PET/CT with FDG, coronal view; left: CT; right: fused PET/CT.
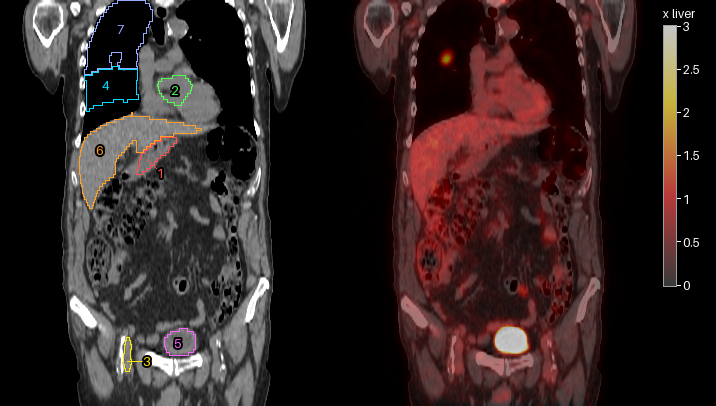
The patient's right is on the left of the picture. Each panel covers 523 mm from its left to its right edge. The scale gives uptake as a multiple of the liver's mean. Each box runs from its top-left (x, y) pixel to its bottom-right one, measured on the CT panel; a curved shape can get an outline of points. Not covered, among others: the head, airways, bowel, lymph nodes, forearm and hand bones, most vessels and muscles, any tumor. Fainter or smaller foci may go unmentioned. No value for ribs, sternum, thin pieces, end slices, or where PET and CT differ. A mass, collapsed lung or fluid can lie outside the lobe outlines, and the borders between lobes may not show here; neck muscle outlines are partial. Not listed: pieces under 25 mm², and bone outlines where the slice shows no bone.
The plane lies in the middle of the trunk.
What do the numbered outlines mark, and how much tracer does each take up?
1: stomach with its contents, about 0.6 x liver
2: left atrium, about 0.8 x liver
3: right external iliac or femoral vein
4: middle lobe of the right lung, about 0.1 x liver
5: bladder, peak above the display maximum of 3 x liver
6: liver, mean uptake on this slice 0.9 times the whole liver's mean
7: upper lobe of the right lung, about 0.1 x liver
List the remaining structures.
Lower lobe of the left lung: (245, 125) to (256, 136)
Lower lobe of the right lung: (83, 100) to (138, 136); about 0.1 x liver
Upper lobe of the left lung: (177, 0) to (253, 124); about 0.1 x liver
Pancreas: (176, 166) to (196, 180)
Heart muscle: outline (197, 81) (204, 81) (205, 84) (210, 84) (219, 106) (216, 118) (213, 118) (212, 121) (206, 121) (205, 124) (190, 124) (189, 121) (183, 121) (177, 111) (177, 109) (180, 109) (185, 116) (190, 116) (191, 119) (202, 119) (210, 111) (207, 94) (204, 90) (199, 90) (198, 86) (194, 86); about 0.8 x liver
Right atrium: (140, 84) to (168, 115); about 0.6 x liver
Left ventricle: (179, 87) to (209, 118); about 0.8 x liver
Aorta: (168, 19) to (186, 33); about 0.6 x liver
Left femoral artery: (220, 353) to (226, 374)
Left external iliac or femoral artery: (216, 331) to (220, 346)
Right external iliac or femoral artery: (116, 331) to (127, 374)
Left external iliac or femoral vein: (210, 337) to (219, 374)
IVC: (146, 112) to (149, 115)
Portal or splenic vein: (131, 141) to (135, 146)
Pulmonary artery: (154, 47) to (182, 71); about 0.6 x liver
Left gluteus minimus: (254, 303) to (261, 321)
Left iliopsoas muscle: (224, 294) to (250, 361); about 0.2 x liver
Right iliopsoas muscle: (97, 315) to (114, 355); about 0.3 x liver
Left pubis: (174, 356) to (201, 374); about 0.5 x liver
Left iliac bone: outline (261, 278) (265, 278) (267, 281) (267, 289) (264, 289) (261, 296) (256, 300) (252, 318) (250, 321) (246, 321) (252, 297) (256, 293)
Right iliac bone: (70, 297) to (95, 327); about 0.5 x liver
Right pubis: (145, 353) to (172, 374); about 0.5 x liver
Left humerus: (265, 0) to (293, 52); about 0.1 x liver
Right humerus: (33, 0) to (62, 46); about 0.2 x liver
Left scapula: (249, 0) to (253, 2)
Right scapula: (70, 3) to (79, 15) and (40, 0) to (51, 2)
Vertebra: (155, 0) to (173, 5)
Right ribs: (96, 9) to (104, 15) and (88, 28) to (93, 36) and (81, 44) to (86, 52) and (80, 56) to (85, 68) and (80, 78) to (84, 90) and (80, 103) to (84, 115) and (76, 134) to (80, 146) and (72, 172) to (76, 183)
Left ribs: (225, 0) to (234, 5) and (238, 9) to (244, 21) and (245, 25) to (250, 36) and (246, 41) to (250, 46) and (248, 56) to (252, 65) and (251, 81) to (254, 96) and (254, 122) to (258, 133) and (256, 169) to (259, 180)
There is a focus of increased uptake in the right lung field, in or next to the upper lobe of the right lung (up to 2.2 x liver), at (111, 53) to (119, 61).